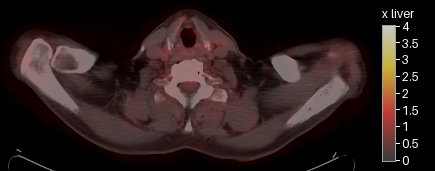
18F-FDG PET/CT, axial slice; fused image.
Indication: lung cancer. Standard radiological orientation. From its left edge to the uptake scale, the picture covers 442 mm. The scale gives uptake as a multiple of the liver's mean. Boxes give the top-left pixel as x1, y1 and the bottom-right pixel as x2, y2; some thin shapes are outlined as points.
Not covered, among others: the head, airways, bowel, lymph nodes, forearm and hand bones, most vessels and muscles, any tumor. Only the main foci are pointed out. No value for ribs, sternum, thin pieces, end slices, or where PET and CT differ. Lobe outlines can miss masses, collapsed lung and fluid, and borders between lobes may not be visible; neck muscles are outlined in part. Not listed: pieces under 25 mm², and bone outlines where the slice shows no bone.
The slice passes through the lower neck.
Left deep back muscles (part) x1=195 y1=101 x2=220 y2=129: mean uptake 0.4 times the liver's. The right deep back muscles (part) are at x1=155 y1=98 x2=181 y2=125, mean uptake 0.3 times the liver's. Left clavicle, x1=273 y1=56 x2=304 y2=81, mean uptake 0.1 times the liver's. Right clavicle, x1=51 y1=47 x2=93 y2=72, mean uptake 0.3 times the liver's. Left scapula outline 332,52 341,60 339,75 345,85 341,93 303,120 288,123 312,95 329,81 330,74 326,70 328,56: mean uptake 0.2 times the liver's. The right scapula is at outline 38,39 50,48 51,72 75,107 55,98 22,70 29,47, mean uptake 0.3 times the liver's. The vertebrae (parts of three levels) are at x1=172 y1=59 x2=201 y2=70 and x1=154 y1=67 x2=221 y2=107 and x1=211 y1=89 x2=226 y2=101 and x1=155 y1=94 x2=162 y2=101 and x1=185 y1=122 x2=190 y2=130.